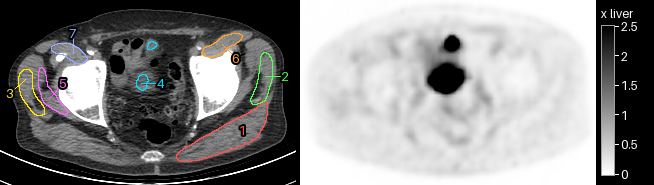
18F-FDG PET/CT, axial slice; left: CT; right: PET, darker meaning more uptake.
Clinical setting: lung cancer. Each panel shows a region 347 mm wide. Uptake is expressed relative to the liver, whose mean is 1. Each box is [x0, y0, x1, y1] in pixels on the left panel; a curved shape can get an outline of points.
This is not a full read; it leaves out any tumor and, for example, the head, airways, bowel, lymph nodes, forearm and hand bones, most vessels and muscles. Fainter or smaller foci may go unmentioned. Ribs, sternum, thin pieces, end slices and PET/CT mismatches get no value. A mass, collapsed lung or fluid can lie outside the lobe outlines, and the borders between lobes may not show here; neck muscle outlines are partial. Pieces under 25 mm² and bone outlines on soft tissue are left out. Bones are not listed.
Pelvis.
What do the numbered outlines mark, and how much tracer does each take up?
1: left gluteus maximus, mean uptake 0.3 times the liver's
2: left gluteus medius, mean uptake 0.3 times the liver's
3: right gluteus medius, mean uptake 0.4 times the liver's
4: urinary bladder, peak above 2.5 times the liver's mean, the top of the scale
5: right gluteus minimus, mean uptake 0.4 times the liver's
6: left iliopsoas, mean uptake 0.3 times the liver's
7: right iliopsoas, mean uptake 0.4 times the liver's
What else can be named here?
Left external iliac or femoral artery: [196, 42, 204, 49]
Right external iliac or femoral artery: [86, 47, 93, 54]
Left external iliac or femoral vein: [189, 47, 197, 56]
Right external iliac or femoral vein: [93, 51, 100, 59]
Right gluteus maximus: [33, 120, 131, 165]; mean uptake 0.3 times the liver's
Left gluteus minimus: [236, 49, 256, 101]; mean uptake 0.3 times the liver's
Increased uptake in or close to the urinary bladder lies at [127, 62, 164, 93] and [144, 36, 159, 51]; highest among them: peak above 2.5 times the liver's mean, the top of the scale.